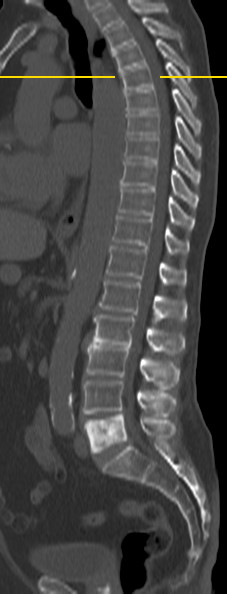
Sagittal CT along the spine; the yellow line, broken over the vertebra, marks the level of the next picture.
The line runs through the body of T5.
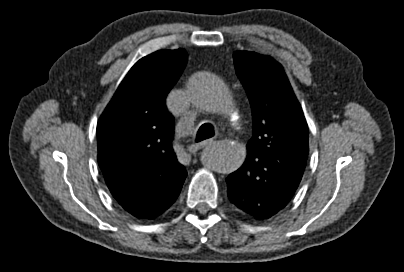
CT, axial slice, soft-tissue window.
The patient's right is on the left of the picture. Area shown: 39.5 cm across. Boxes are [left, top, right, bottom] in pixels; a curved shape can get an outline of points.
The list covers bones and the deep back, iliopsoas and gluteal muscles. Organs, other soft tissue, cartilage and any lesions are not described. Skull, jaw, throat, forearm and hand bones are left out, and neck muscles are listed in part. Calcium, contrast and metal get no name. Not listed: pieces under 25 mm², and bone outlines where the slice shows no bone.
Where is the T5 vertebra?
At [187, 170, 217, 207] and [186, 214, 220, 233].
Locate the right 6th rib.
At [135, 225, 159, 230].
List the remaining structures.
Sternum: [191, 31, 223, 45]
Right 5th rib: [100, 190, 112, 209]
Left 4th rib: [310, 151, 317, 172]
Left scapula: outline 346,156 349,156 351,160 339,171 339,187 332,201 307,226 305,232 287,235 289,232 300,229 332,198 337,185 336,162 339,158
Left deep back muscles: [209, 224, 242, 246]
Right deep back muscles: [164, 224, 197, 246]
Right 4th rib: [89, 159, 97, 181]
Right 2nd rib: [117, 50, 145, 86]
Left 3rd rib: [303, 102, 316, 135]
Right 3rd rib: [89, 117, 96, 142]
Right scapula: outline 55,151 66,156 66,178 76,198 102,222 116,228 115,230 100,228 98,221 73,198 64,179 64,167 53,157
Left 5th rib: [292, 185, 306, 209]